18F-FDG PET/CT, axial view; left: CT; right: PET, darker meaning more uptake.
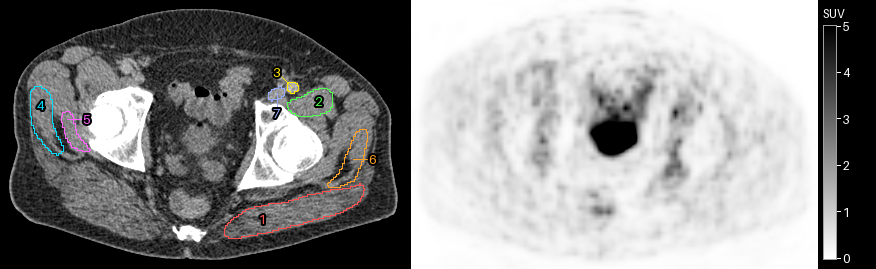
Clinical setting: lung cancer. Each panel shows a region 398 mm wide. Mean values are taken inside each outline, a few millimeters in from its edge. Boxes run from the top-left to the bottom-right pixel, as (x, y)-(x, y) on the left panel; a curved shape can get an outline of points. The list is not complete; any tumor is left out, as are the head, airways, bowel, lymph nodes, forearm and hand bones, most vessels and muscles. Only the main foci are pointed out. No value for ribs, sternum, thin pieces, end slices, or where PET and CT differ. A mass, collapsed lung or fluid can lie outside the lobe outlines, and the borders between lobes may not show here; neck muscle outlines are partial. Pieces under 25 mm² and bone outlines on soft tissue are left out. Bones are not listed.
The slice passes through the pelvis.
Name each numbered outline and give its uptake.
1: left gluteus maximus, SUVmean about 0.5
2: left iliopsoas, SUVmean about 0.5
3: left iliac or femoral artery
4: right gluteus medius, SUVmean about 0.6
5: right gluteus minimus, SUVmean about 0.7
6: left gluteus medius, SUVmean about 0.6
7: left iliac or femoral vein
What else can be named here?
Right iliac or femoral artery: (121, 63)-(132, 73)
Right iliac or femoral vein: (131, 69)-(144, 82)
Right gluteus maximus: (42, 157)-(157, 238); SUVmean about 0.6
Left gluteus minimus: outline (342, 120) (347, 120) (349, 125) (346, 144) (337, 162) (323, 178) (311, 179) (311, 174) (327, 156); SUVmean about 0.8
Right iliopsoas: (79, 57)-(129, 87); SUVmean about 0.7
There is also increased uptake at (179, 113)-(225, 155) and (212, 106)-(218, 110) (highest among them: peak over SUV 5, where the scale ends).